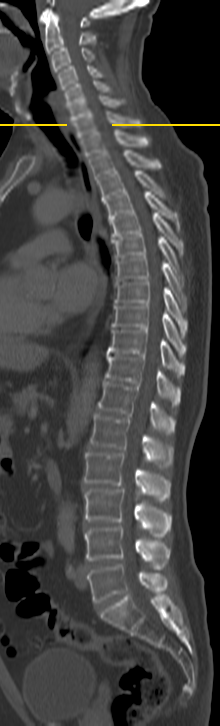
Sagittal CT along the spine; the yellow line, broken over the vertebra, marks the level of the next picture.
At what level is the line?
Level: C7.
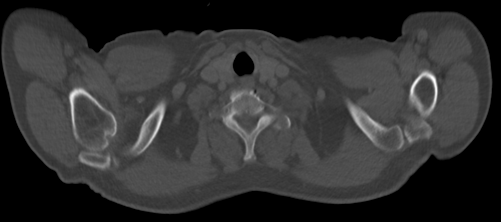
Axial CT, bone window.
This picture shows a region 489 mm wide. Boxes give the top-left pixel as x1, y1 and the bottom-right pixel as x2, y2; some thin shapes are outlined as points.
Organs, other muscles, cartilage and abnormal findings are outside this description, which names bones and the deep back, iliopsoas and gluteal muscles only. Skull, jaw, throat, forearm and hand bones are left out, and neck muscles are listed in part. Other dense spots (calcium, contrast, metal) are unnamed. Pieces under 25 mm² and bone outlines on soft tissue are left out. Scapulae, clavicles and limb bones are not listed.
The C7 vertebra is at outline 243,90 253,91 267,103 260,112 235,113 231,117 244,131 250,133 260,119 273,119 254,139 254,158 247,159 244,159 246,144 240,134 226,126 220,116 209,115 211,111 222,110 231,101 234,91 and x1=269 y1=105 x2=280 y2=112. Part of T1: x1=261 y1=116 x2=290 y2=129. The left deep back muscles (part) are at x1=257 y1=131 x2=287 y2=163. Right deep back muscles (part) at x1=212 y1=130 x2=240 y2=163.